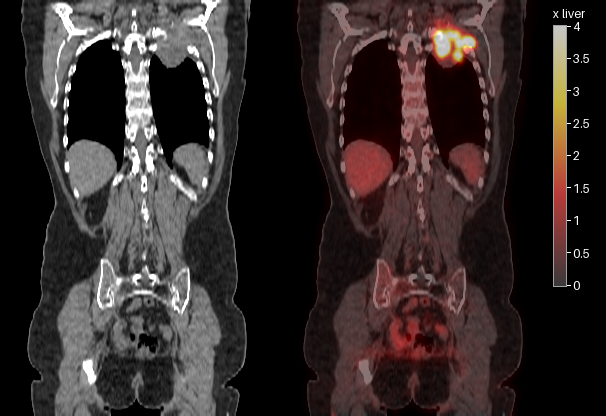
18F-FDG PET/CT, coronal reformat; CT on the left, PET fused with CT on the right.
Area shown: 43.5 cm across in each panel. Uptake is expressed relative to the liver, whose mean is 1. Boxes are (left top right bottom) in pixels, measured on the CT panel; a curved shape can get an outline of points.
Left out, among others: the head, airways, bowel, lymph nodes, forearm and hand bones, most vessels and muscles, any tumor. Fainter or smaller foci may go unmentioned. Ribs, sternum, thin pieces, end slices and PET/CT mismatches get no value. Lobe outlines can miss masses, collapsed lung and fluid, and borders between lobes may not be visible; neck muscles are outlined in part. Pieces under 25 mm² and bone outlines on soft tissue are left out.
The plane lies in the back part of the trunk.
Liver (68 141 115 193): mean uptake on this slice 1.0 times the whole liver's mean. Lower lobe of the left lung (150 56 207 162): about 0.2 x liver. Lower lobe of the right lung (68 59 124 165): about 0.2 x liver. Upper lobe of the right lung (78 41 118 68): about 0.2 x liver. The spleen is at (174 144 205 184), about 0.7 x liver. Left paraspinal muscles (148 175 183 277) and (138 9 154 33): about 0.3 x liver. The right paraspinal muscles are at (106 181 141 274) and (114 9 130 33), about 0.3 x liver. The left gluteus maximus is at (174 288 217 415), about 0.2 x liver. The right gluteus maximus is at (56 282 93 415), about 0.3 x liver. Right gluteus medius at (92 269 98 284). Left iliac bone (172 269 189 312): about 0.3 x liver. Right iliac bone, (98 260 117 309), about 0.6 x liver. Right ischium, (83 360 95 384), about 0.2 x liver. Sacrum, (111 266 173 306), about 0.4 x liver. The left scapula is at outline 202,0 218,0 214,8 211,9 205,25 214,53 214,77 217,84 217,96 215,93 213,93 215,87 213,77 213,53 212,47 210,46 210,41 206,37 206,31 203,30 202,27 199,27 198,24 188,24 191,19 197,19 198,16 201,16 202,13 205,12 206,6 205,3 202,2. Right scapula, outline 56,3 66,3 69,6 71,9 69,21 72,22 74,28 88,28 89,25 94,25 95,28 92,33 76,33 75,37 69,38 70,43 62,47 57,71 55,69 57,68 58,53 62,41 68,37 68,31 59,13 54,8 and (51 75 57 105), about 0.3 x liver. Vertebrae (parts of 14 levels), (132 9 135 15) and (131 22 136 30) and (114 28 120 37) and (147 28 154 37) and (124 34 144 46) and (123 44 130 55) and (138 44 146 52) and (126 63 146 77) and (126 78 146 93) and (127 94 148 112) and (128 109 149 127) and (130 128 135 140) and (144 128 151 140) and (146 144 156 171) and (129 147 138 171) and (127 166 135 177) and (152 169 156 174) and (141 175 146 190) and (141 200 147 212) and (144 216 147 218) and (143 253 144 259), about 0.6 x liver. Right ribs: (95 31 109 40) and (76 41 93 55) and (111 44 119 49) and (122 59 126 68) and (69 66 75 77) and (65 84 70 93) and (64 100 67 108) and (64 116 67 124) and (125 128 128 137) and (64 134 66 146) and (124 147 128 155) and (65 163 68 171) and (114 175 121 184) and (74 188 77 196). Left ribs: (155 28 165 40) and (149 44 155 52) and (188 47 198 55) and (145 59 149 68) and (197 63 204 71) and (146 75 148 83) and (203 78 208 87) and (206 94 210 102) and (207 109 212 121) and (149 109 151 115) and (150 125 155 133) and (210 128 213 140) and (158 147 162 152) and (209 153 212 162) and outline 171,175 174,175 175,178 179,178 180,184 185,191 194,191 195,199 191,199 191,197 188,196 184,190 180,190 180,188 174,184 174,181 171,180 and (203 178 206 187).
Increased uptake in the chest, left of the midline, next to a left rib and the lower lobe of the left lung covers (156 22 201 62) (peak above the display maximum of 4 x liver).